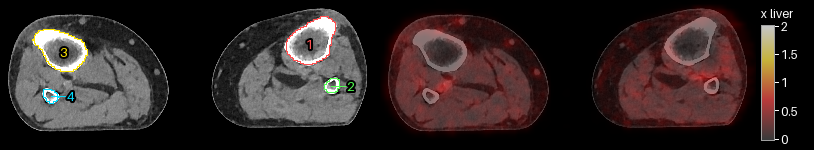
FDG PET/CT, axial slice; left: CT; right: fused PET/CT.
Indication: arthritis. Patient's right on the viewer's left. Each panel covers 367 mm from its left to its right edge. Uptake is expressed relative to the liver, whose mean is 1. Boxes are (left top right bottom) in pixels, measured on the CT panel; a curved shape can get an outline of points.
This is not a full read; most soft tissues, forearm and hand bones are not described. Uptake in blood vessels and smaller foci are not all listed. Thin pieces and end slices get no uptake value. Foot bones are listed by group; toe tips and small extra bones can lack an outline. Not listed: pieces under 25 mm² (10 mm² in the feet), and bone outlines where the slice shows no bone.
Lower legs.
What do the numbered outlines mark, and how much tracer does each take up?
1: left tibia, mean uptake 0.1 times the liver's
2: left fibula
3: right tibia, mean uptake 0.1 times the liver's
4: right fibula